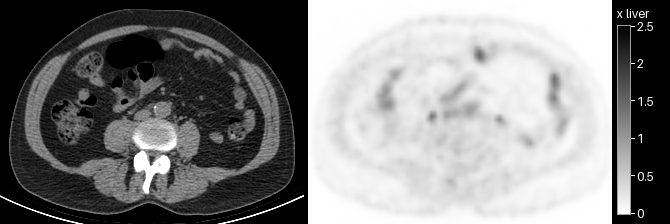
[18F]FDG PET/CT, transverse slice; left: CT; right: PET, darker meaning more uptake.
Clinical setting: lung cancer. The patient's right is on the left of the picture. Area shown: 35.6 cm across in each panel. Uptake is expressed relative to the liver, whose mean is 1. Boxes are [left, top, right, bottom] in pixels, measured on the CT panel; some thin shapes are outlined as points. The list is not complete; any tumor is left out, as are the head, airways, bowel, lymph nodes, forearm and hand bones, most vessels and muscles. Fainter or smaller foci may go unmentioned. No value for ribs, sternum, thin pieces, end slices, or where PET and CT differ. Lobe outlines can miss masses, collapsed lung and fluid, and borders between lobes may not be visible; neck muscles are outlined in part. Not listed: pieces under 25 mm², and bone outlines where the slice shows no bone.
The slice passes through the abdomen.
Aorta [153, 101, 170, 117]: mean uptake 0.9 times the liver's. The inferior vena cava is at [134, 109, 150, 118]. Left deep back muscles, [154, 169, 204, 201], mean uptake 0.3 times the liver's. Right deep back muscles [95, 166, 141, 200]: mean uptake 0.3 times the liver's. Left psoas [179, 123, 198, 158]: mean uptake 0.3 times the liver's. Right psoas, [104, 120, 133, 151], mean uptake 0.4 times the liver's. Vertebrae (parts of two levels): [138, 119, 173, 148] and [134, 151, 144, 169] and [139, 156, 163, 192] and [162, 156, 169, 172].